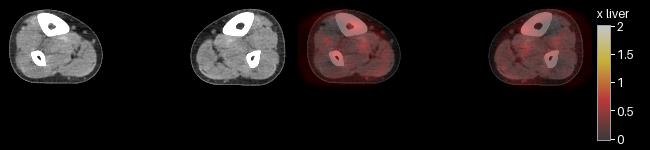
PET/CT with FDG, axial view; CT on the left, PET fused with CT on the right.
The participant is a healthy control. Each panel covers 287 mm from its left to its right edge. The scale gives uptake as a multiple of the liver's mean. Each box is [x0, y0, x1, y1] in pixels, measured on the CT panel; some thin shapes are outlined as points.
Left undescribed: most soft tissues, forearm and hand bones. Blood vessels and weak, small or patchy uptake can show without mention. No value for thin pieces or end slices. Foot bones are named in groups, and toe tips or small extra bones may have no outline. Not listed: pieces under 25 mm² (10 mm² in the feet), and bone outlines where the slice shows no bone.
Lower legs.
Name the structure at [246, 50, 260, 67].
Left fibula.
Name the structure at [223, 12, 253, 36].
Left tibia, mean uptake 0.3 times the liver's.
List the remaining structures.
Right fibula: [31, 50, 45, 66]
Right tibia: [37, 12, 68, 36]; mean uptake 0.4 times the liver's